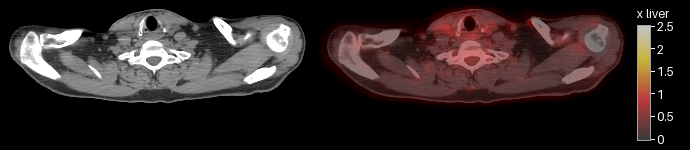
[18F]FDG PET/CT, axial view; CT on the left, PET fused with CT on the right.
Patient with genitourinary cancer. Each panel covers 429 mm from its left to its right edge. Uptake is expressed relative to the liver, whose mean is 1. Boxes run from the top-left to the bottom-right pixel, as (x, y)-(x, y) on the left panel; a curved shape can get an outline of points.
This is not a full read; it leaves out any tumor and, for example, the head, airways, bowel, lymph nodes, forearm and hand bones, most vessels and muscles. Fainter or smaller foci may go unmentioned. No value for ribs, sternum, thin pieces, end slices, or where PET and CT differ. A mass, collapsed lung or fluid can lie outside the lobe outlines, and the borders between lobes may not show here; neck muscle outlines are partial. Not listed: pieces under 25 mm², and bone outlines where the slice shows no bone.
The slice passes through the thoracic inlet.
Left thyroid lobe at (166, 24)-(169, 29). The left deep back muscles are at (158, 67)-(177, 85), mean uptake 0.3 times the liver's. The right deep back muscles are at (128, 68)-(148, 85), mean uptake 0.3 times the liver's. The left clavicle is at outline (214, 18) (220, 19) (231, 28) (232, 37) (238, 39) (237, 44) (232, 43) (225, 37) (215, 24), mean uptake 0.2 times the liver's. The right clavicle is at (40, 29)-(81, 48), mean uptake 0.2 times the liver's. Left humerus (265, 24)-(290, 53): mean uptake 0.1 times the liver's. The left scapula is at (245, 66)-(275, 83) and (238, 33)-(256, 49), mean uptake 0.2 times the liver's. The right scapula is at (21, 32)-(59, 78), mean uptake 0.2 times the liver's. Vertebrae (parts of two levels) (144, 41)-(159, 46) and (129, 48)-(179, 72): mean uptake 0.6 times the liver's. Right rib: (119, 51)-(134, 59). The left rib is at (169, 49)-(190, 59).